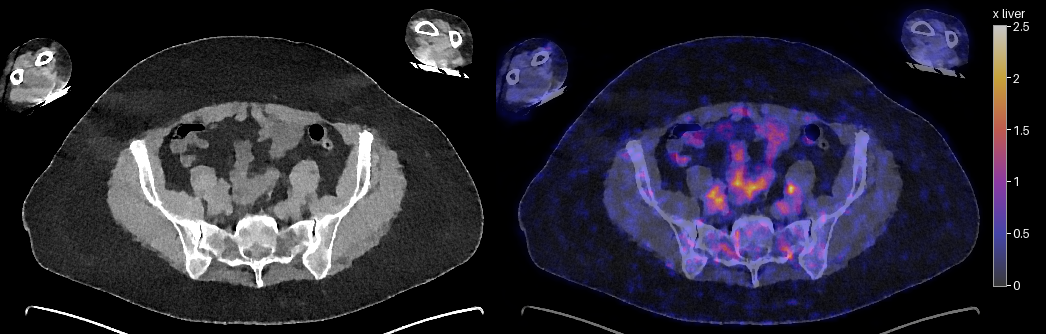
PET/CT with FDG, axial view; CT on the left, PET fused with CT on the right.
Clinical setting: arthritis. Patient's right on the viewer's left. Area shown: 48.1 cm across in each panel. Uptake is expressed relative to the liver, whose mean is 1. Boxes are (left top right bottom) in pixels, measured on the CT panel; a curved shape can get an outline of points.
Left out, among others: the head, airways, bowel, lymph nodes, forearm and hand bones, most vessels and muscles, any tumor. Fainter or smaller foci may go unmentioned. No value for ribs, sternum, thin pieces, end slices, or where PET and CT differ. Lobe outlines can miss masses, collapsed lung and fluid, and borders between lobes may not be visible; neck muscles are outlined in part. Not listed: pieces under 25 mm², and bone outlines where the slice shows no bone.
Pelvis.
The left iliac artery is at (287 189 300 195). The right iliac artery is at (217 180 228 196). Left iliac vein (274 197 303 217): mean uptake 0.9 times the liver's. Right iliac vein, (209 195 228 213), mean uptake 1.3 times the liver's. Left deep back muscles (264 265 303 284): mean uptake 0.3 times the liver's. Right deep back muscles (211 265 251 284): mean uptake 0.3 times the liver's. Left gluteus maximus: outline 377,235 379,235 379,239 376,244 345,267 337,267 349,255. Left gluteus medius, outline 383,152 393,155 402,178 396,207 353,250 335,256 335,242 343,221 377,187, mean uptake 0.2 times the liver's. Right gluteus medius, outline 115,168 122,171 130,190 173,232 182,248 182,261 172,261 127,230 114,216 107,200 107,186, mean uptake 0.2 times the liver's. The left gluteus minimus is at (372 148 377 182). Right gluteus minimus at (126 158 143 199). The left iliacus is at outline 355,141 359,146 356,188 340,207 328,213 317,213 315,201 335,190, mean uptake 0.3 times the liver's. The left psoas is at (291 161 319 197), mean uptake 0.3 times the liver's. Right iliopsoas, (152 163 217 217), mean uptake 0.2 times the liver's. The left ilium is at outline 362,131 372,134 369,184 364,195 338,223 332,240 331,267 324,278 316,279 302,264 302,254 315,241 316,220 337,213 358,186, mean uptake 0.5 times the liver's. Right ilium, outline 138,139 145,144 155,192 163,206 170,213 200,225 198,247 211,257 211,261 197,279 190,278 186,270 186,254 175,225 153,206 141,187 140,168 130,149 133,140, mean uptake 0.5 times the liver's. Sacrum, (199 216 314 282), mean uptake 0.6 times the liver's.